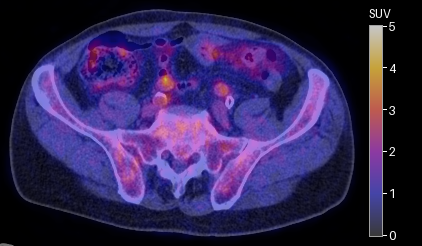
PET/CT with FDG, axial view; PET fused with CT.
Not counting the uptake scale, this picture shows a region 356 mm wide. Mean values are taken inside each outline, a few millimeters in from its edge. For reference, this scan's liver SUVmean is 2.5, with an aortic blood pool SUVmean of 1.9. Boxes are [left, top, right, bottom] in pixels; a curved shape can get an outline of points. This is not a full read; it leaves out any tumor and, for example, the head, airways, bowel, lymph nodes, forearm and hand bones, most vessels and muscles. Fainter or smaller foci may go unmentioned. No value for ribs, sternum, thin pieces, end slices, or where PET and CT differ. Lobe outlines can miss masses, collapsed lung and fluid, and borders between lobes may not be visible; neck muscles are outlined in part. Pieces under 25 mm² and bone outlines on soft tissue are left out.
Pelvis.
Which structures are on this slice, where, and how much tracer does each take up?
[{"structure": "left iliac artery", "location": "[225, 95, 234, 108] and [215, 84, 226, 96]"}, {"structure": "right iliac artery", "location": "[153, 90, 164, 103]"}, {"structure": "left iliac vein", "location": "[213, 101, 229, 123]"}, {"structure": "right iliac vein", "location": "[142, 103, 157, 117]"}, {"structure": "left deep back muscles", "location": "[184, 184, 207, 214]", "uptake": "SUVmean 0.7"}, {"structure": "right deep back muscles", "location": "[145, 181, 170, 208]", "uptake": "SUVmean 0.7"}, {"structure": "left gluteus maximus", "location": "[241, 181, 297, 208]", "uptake": "SUVmean 0.8"}, {"structure": "right gluteus maximus", "location": "[76, 181, 117, 200]"}, {"structure": "left gluteus medius", "location": "outline 333,107 340,115 340,132 334,148 323,162 263,185 251,182 256,167 265,158 314,135", "uptake": "SUVmean 1.0"}, {"structure": "right gluteus medius", "location": "[27, 104, 109, 182]", "uptake": "SUVmean 1.0"}, {"structure": "left iliopsoas", "location": "[235, 80, 307, 139]", "uptake": "SUVmean 1.1"}, {"structure": "right iliopsoas", "location": "[59, 86, 138, 128]", "uptake": "SUVmean 1.2"}, {"structure": "left ilium", "location": "outline 310,69 321,70 329,83 317,120 300,136 265,152 250,170 240,194 229,208 213,208 211,189 227,164 244,151 248,140 272,140 295,122 307,100", "uptake": "SUVmean 1.7"}, {"structure": "right ilium", "location": "outline 48,63 53,64 55,86 71,113 94,129 117,130 118,142 134,158 141,172 144,189 140,202 130,202 121,196 110,158 95,140 51,114 36,99 31,83 33,73", "uptake": "SUVmean 1.6"}, {"structure": "sacrum", "location": "[118, 112, 246, 197]", "uptake": "SUVmean 1.9"}]